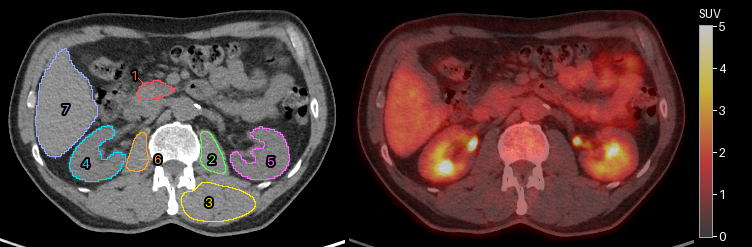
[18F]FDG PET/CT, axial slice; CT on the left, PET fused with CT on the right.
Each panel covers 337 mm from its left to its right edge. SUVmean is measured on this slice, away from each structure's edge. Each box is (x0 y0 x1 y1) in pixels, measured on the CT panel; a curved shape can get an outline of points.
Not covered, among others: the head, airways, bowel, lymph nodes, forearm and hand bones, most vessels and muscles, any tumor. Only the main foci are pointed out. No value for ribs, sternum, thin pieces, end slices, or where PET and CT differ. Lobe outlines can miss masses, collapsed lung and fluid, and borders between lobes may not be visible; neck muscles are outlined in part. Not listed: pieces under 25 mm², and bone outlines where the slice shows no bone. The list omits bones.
Abdomen.
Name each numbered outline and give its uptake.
1: pancreas, SUVmean about 1.2
2: left psoas, SUVmean about 0.7
3: left deep back muscles, SUVmean about 0.5
4: right kidney, SUVmean about 3.0
5: left kidney, SUVmean about 2.4
6: right psoas, SUVmean about 0.8
7: liver, SUVmean about 1.8
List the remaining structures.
Gallbladder: (82 54 91 62)
Aorta: (172 96 197 119); SUVmean about 1.5
Inferior vena cava: (142 99 161 116)
Right deep back muscles: (89 182 165 219); SUVmean about 0.6
Increased uptake in or close to the left kidney lies at (225 138 230 144) and (258 144 269 156); brightest of these: peak over SUV 5, where the scale ends. On PET there is increased uptake at (88 160 103 173) and (119 138 127 149), in or next to the right kidney (highest among them: peak over SUV 5, where the scale ends).